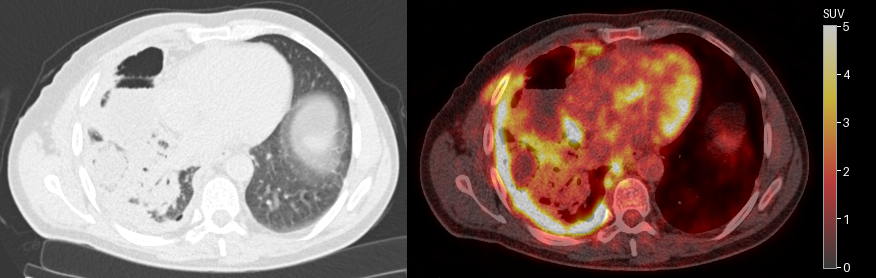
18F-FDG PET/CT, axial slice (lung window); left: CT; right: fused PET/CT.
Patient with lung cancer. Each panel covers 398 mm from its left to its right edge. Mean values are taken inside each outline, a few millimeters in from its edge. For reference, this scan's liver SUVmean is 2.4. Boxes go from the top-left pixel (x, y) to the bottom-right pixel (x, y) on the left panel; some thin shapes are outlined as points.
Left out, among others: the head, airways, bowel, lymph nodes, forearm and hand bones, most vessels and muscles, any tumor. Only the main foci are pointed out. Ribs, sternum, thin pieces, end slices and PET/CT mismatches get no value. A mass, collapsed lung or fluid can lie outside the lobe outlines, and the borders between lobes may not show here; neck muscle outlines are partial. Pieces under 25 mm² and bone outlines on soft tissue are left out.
The slice passes through the chest.
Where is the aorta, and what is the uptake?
At (225, 155) to (253, 181); SUVmean 1.5, below the liver.
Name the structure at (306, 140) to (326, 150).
Liver.
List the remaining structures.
Vertebrae (parts of two levels): (188, 178) to (246, 241) and (219, 239) to (224, 254); SUVmean 1.7
Sternum: (193, 27) to (230, 41)
Left ventricle: (208, 56) to (281, 132); SUVmean 2.5, similar to the liver
Right deep back muscles: (170, 235) to (217, 255); SUVmean 0.8
Left deep back muscles: (227, 235) to (269, 257); SUVmean 0.8
Right ventricle: (179, 47) to (250, 101); SUVmean 1.6, below the liver
Left scapula: (348, 179) to (369, 207)
Myocardium: outline (262, 47) (272, 48) (287, 62) (289, 92) (280, 117) (269, 131) (263, 137) (247, 140) (242, 133) (260, 127) (278, 98) (282, 83) (278, 61) (269, 55) (256, 55) (244, 65) (238, 80) (226, 95) (217, 100) (208, 99) (239, 59) (253, 48); SUVmean 3.1, above the liver
Right middle lobe: (116, 47) to (163, 89) and (88, 127) to (103, 144) and (107, 140) to (127, 162) and (99, 92) to (110, 107) and (142, 167) to (148, 171)
Right lower lobe: outline (191, 165) (198, 167) (190, 181) (192, 197) (181, 219) (159, 223) (149, 218) (146, 210) (156, 208) (159, 214) (165, 212) (179, 192) (175, 172) and (127, 197) to (139, 204) and (157, 141) to (167, 149) and (99, 183) to (113, 192) and (156, 151) to (166, 158) and (154, 175) to (162, 185) and (142, 201) to (148, 206) and (165, 178) to (169, 185)
Right atrium: (153, 82) to (198, 131); SUVmean 1.6, below the liver
Left ribs: (297, 38) to (321, 57) and (341, 75) to (353, 99) and (353, 124) to (359, 156) and outline (345, 191) (344, 200) (335, 215) (317, 233) (304, 238) (314, 230) (314, 227) (330, 211)
Right ribs: (81, 74) to (98, 106) and (73, 125) to (81, 155) and (81, 168) to (98, 208) and (190, 210) to (199, 225) and (119, 228) to (169, 244)
Left lower lobe: (245, 95) to (352, 232)
Left atrium: (181, 115) to (241, 154); SUVmean 1.9, below the liver
Right scapula: outline (49, 175) (57, 177) (62, 193) (69, 203) (80, 212) (91, 216) (93, 221) (87, 220) (73, 210) (60, 195) (47, 187) (45, 179); SUVmean 0.9
Left upper lobe: outline (273, 33) (293, 39) (318, 56) (340, 82) (344, 94) (330, 94) (307, 101) (286, 121) (278, 124) (290, 109) (293, 95) (291, 67) (270, 44) (248, 41); SUVmean 0.4, well below the liver
Increased uptake in the chest, right of the midline, next to the right lower lobe covers (82, 76) to (196, 235) (peak above SUV 5, the top of the scale). A focus of increased uptake lies in the lower chest or upper abdomen, right of the midline, at (146, 125) to (169, 145); peak above SUV 5, the top of the scale. There is a focus of increased uptake in the chest, near the midline, next to the right lower lobe (peak above SUV 5, the top of the scale), at (198, 165) to (211, 176). Focal uptake in the chest, right of the midline, next to the right middle lobe, at (109, 134) to (149, 165): peak SUV 4.7 in this picture. Focal uptake in the chest, right of the midline, next to the right lower lobe and the spine, at (194, 177) to (201, 187): peak SUV 4.6 in this picture. Focal uptake in the lower chest or upper abdomen, right of the midline, at (176, 46) to (187, 52): peak SUV 3.7 in this picture.